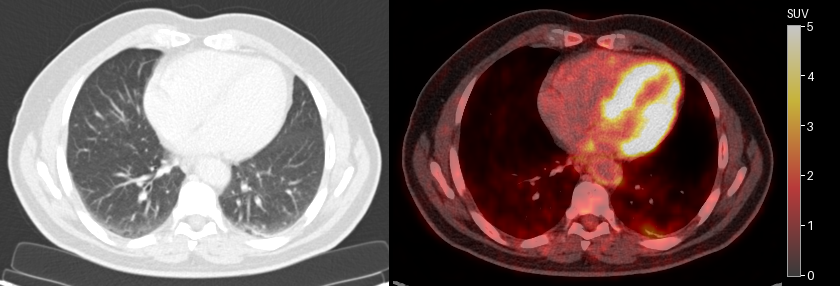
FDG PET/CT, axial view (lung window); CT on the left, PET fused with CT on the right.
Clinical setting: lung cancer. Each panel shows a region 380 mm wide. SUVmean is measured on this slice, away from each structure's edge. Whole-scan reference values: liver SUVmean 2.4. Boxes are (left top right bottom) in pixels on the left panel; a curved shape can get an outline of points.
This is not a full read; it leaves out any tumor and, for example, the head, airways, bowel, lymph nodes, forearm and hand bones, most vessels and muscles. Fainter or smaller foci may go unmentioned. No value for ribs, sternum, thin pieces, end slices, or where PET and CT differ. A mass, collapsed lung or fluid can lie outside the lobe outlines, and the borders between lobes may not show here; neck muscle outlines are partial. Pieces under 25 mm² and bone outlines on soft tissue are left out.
Thoracic level.
[{"structure": "left lower lobe", "location": "(219 132 324 236)", "uptake": "SUVmean 0.7, well below the liver"}, {"structure": "right lower lobe", "location": "(71 143 185 239)", "uptake": "SUVmean 0.8, well below the liver"}, {"structure": "right middle lobe", "location": "(66 47 162 174)", "uptake": "SUVmean 0.3, well below the liver"}, {"structure": "left upper lobe", "location": "(265 77 321 148)", "uptake": "SUVmean 0.3, well below the liver"}, {"structure": "myocardium", "location": "outline 256,60 272,61 281,70 286,78 286,106 281,123 269,142 252,153 236,154 230,147 249,143 258,137 273,117 279,96 279,83 273,70 264,66 253,69 239,81 227,102 204,117 202,109 234,70", "uptake": "above SUV 5, the top of the scale"}, {"structure": "left atrium", "location": "(180 123 229 151)", "uptake": "SUVmean 2.1, similar to the liver"}, {"structure": "right atrium", "location": "(143 77 199 142)", "uptake": "SUVmean 1.2, below the liver"}, {"structure": "left ventricle", "location": "(205 67 278 146)", "uptake": "SUVmean 3.7, above the liver"}, {"structure": "right ventricle", "location": "(170 50 255 109)", "uptake": "SUVmean 1.5, below the liver"}, {"structure": "aorta", "location": "(197 158 230 186)", "uptake": "SUVmean 1.6, below the liver"}, {"structure": "left deep back muscles", "location": "(199 237 242 259)", "uptake": "SUVmean 1.0"}, {"structure": "right deep back muscles", "location": "(151 237 187 257)", "uptake": "SUVmean 1.0"}, {"structure": "left scapula", "location": "(335 168 352 195)"}, {"structure": "right scapula", "location": "(37 162 60 197)"}, {"structure": "sternum", "location": "(170 31 220 47)"}, {"structure": "vertebrae (parts of two levels)", "location": "(177 183 215 217) and (176 226 216 239) and (166 235 172 242) and (188 241 196 248)"}, {"structure": "right ribs", "location": "(63 80 81 123) and (57 149 72 196) and (174 210 179 221) and (80 215 113 245) and (130 235 155 246)"}, {"structure": "left ribs", "location": "(310 83 326 117) and (325 137 333 168) and (305 190 324 225) and (214 211 223 227) and (246 238 284 248)"}]